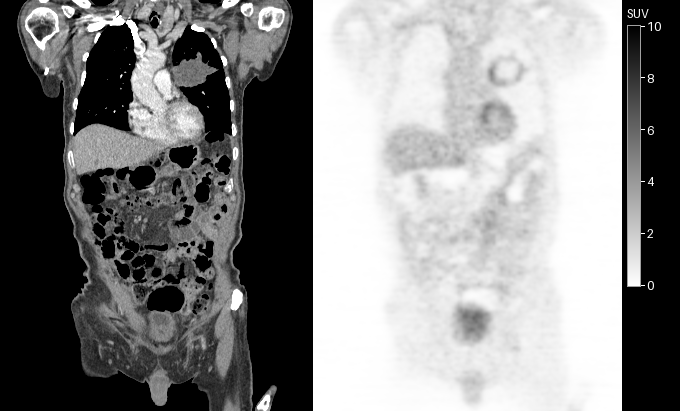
FDG PET/CT, coronal reformat; CT on the left, PET in inverted gray scale on the right.
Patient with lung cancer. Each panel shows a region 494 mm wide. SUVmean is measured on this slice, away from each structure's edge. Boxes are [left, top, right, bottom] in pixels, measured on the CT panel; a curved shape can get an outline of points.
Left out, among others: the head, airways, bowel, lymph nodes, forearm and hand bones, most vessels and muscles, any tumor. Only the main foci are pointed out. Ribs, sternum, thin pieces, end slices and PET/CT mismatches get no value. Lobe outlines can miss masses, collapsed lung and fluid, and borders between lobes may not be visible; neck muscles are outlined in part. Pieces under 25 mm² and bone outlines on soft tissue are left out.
The plane lies in the front part of the trunk.
The urinary bladder is at [149, 314, 173, 339], peak SUV 5.9 in this picture. The liver is at [73, 124, 165, 173], SUVmean 2.5. The left lower lobe is at [225, 131, 231, 133]. Right middle lobe [74, 89, 131, 132]: SUVmean 0.5. The left upper lobe is at [173, 26, 231, 130], SUVmean 0.5. Right upper lobe, [80, 22, 134, 91], SUVmean 0.5. Stomach [163, 144, 200, 175] and [124, 161, 159, 188]: SUVmean 0.5. The left thyroid lobe is at [162, 4, 172, 31], SUVmean 1.6. Right thyroid lobe [138, 3, 150, 19]: SUVmean 1.7. Myocardium [162, 99, 204, 141]: SUVmean 3.1. Right atrium, [126, 96, 148, 133], SUVmean 2.0. Left ventricle [172, 105, 198, 135]: SUVmean 2.8. Right ventricle, [140, 112, 174, 143], SUVmean 2.1. Aorta [131, 50, 164, 109]: SUVmean 2.0. Left external iliac or femoral artery at [201, 337, 205, 348]. Pulmonary artery, [154, 69, 169, 95], SUVmean 1.9. Left iliopsoas: [216, 309, 221, 338]. Left ilium, [230, 289, 240, 308], SUVmean 0.9. The left clavicle is at [222, 0, 237, 7]. Right clavicle at [73, 0, 89, 8]. The left humerus is at [258, 6, 283, 31], SUVmean 1.0. Right humerus, [25, 6, 58, 49], SUVmean 0.8. Left scapula, [241, 2, 252, 15], SUVmean 1.5. Right scapula [62, 6, 73, 16] and [40, 0, 47, 5]: SUVmean 1.2. Right ribs at [107, 19, 123, 25] and [94, 33, 99, 42] and [82, 52, 88, 60] and [81, 71, 85, 85] and [74, 97, 76, 108] and [70, 122, 73, 133] and [68, 151, 73, 166]. Left ribs at [191, 24, 203, 30] and [211, 37, 215, 46] and [221, 56, 226, 65] and [226, 77, 228, 86] and [229, 101, 232, 110] and [232, 124, 235, 135] and [233, 147, 237, 158] and [227, 178, 232, 190].
There is a focus of increased uptake in the chest, left of the midline (peak SUV 4.7 in this picture), at [175, 66, 181, 81].